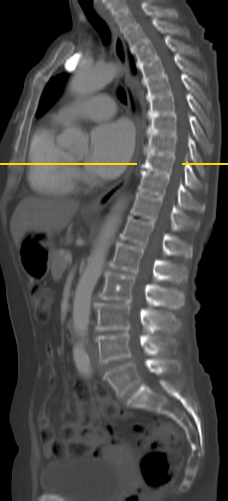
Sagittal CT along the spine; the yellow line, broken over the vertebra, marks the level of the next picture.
Level: T9.
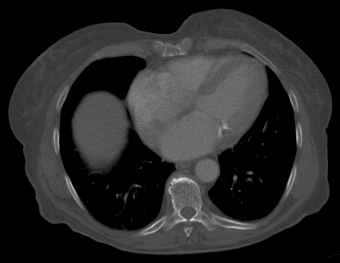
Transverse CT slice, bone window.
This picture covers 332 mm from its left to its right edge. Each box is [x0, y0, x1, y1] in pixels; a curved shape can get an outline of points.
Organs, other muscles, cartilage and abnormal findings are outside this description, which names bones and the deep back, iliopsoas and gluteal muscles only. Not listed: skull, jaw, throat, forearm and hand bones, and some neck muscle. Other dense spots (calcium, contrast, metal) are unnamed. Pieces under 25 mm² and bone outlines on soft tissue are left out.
[{"structure": "part of T8", "location": "[185, 228, 191, 235]"}, {"structure": "T9", "location": "[165, 177, 213, 230]"}, {"structure": "left rib 5", "location": "[243, 45, 276, 71]"}, {"structure": "left rib 6", "location": "[289, 91, 297, 111]"}, {"structure": "left rib 7", "location": "[295, 125, 301, 147]"}, {"structure": "left rib 8", "location": "[285, 166, 296, 198]"}, {"structure": "left rib 9", "location": "outline 206,209 228,220 256,225 251,228 225,227 216,224"}, {"structure": "right rib 6", "location": "[57, 88, 67, 110]"}, {"structure": "right rib 7", "location": "[54, 128, 59, 154]"}, {"structure": "right rib 8", "location": "[64, 175, 83, 208]"}, {"structure": "right rib 9", "location": "[140, 211, 170, 234]"}, {"structure": "sternum", "location": "[161, 44, 185, 55]"}, {"structure": "left paraspinal muscles", "location": "[192, 226, 233, 241]"}, {"structure": "right paraspinal muscles", "location": "[149, 228, 184, 244]"}]